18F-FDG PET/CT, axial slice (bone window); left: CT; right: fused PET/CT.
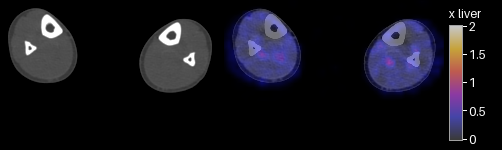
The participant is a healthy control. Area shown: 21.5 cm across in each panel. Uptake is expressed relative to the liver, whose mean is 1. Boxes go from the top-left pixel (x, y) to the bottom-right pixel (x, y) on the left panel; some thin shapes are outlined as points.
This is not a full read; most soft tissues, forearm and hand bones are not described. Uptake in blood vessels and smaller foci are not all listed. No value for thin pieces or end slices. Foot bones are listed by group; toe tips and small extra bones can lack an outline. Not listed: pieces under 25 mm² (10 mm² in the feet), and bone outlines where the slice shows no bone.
Lower legs.
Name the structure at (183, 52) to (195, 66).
Left fibula.
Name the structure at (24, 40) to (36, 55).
Right fibula.
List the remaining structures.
Left tibia: (158, 22) to (181, 46); about 0.2 x liver
Right tibia: (40, 14) to (62, 39); about 0.2 x liver